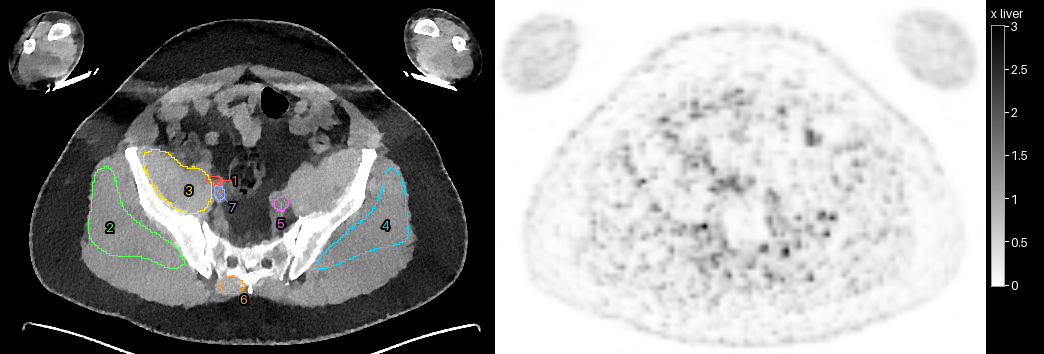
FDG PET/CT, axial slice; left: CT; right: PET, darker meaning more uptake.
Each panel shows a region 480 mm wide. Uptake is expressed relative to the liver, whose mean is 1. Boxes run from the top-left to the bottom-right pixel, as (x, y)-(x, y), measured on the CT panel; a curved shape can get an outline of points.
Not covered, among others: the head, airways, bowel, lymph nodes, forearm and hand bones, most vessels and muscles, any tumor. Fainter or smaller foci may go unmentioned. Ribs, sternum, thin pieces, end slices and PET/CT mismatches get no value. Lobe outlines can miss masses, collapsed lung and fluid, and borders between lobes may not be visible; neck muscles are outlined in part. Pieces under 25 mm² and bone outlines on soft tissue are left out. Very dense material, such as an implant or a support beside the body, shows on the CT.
Pelvis.
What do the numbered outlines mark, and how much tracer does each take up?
1: right iliac artery
2: right gluteus medius, mean uptake 0.3 times the liver's
3: right iliopsoas, mean uptake 0.3 times the liver's
4: left gluteus medius, mean uptake 0.3 times the liver's
5: left iliac vein
6: right deep back muscles, mean uptake 0.5 times the liver's
7: right iliac vein
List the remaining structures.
Left iliac artery: (274, 183)-(287, 199)
Left deep back muscles: (258, 279)-(279, 296); mean uptake 0.5 times the liver's
Left gluteus maximus: (292, 252)-(405, 302); mean uptake 0.3 times the liver's
Right gluteus maximus: (86, 243)-(208, 301); mean uptake 0.3 times the liver's
Left gluteus minimus: outline (375, 163) (382, 168) (381, 190) (376, 202) (364, 218) (345, 225) (363, 204) (366, 183); mean uptake 0.2 times the liver's
Right gluteus minimus: outline (117, 160) (127, 165) (140, 205) (165, 231) (146, 224) (124, 207) (114, 173); mean uptake 0.3 times the liver's
Left iliopsoas: (288, 145)-(362, 214); mean uptake 0.3 times the liver's
Left ilium: outline (364, 148) (374, 148) (375, 158) (367, 173) (363, 201) (332, 230) (314, 261) (292, 278) (290, 270) (301, 222) (329, 213) (347, 195) (361, 167); mean uptake 0.5 times the liver's
Right ilium: outline (127, 147) (136, 148) (137, 160) (155, 195) (176, 213) (194, 217) (200, 224) (205, 239) (203, 252) (208, 260) (208, 275) (199, 273) (187, 261) (173, 234) (144, 209) (137, 181) (124, 153); mean uptake 0.6 times the liver's
Sacrum: (204, 225)-(297, 292); mean uptake 0.6 times the liver's